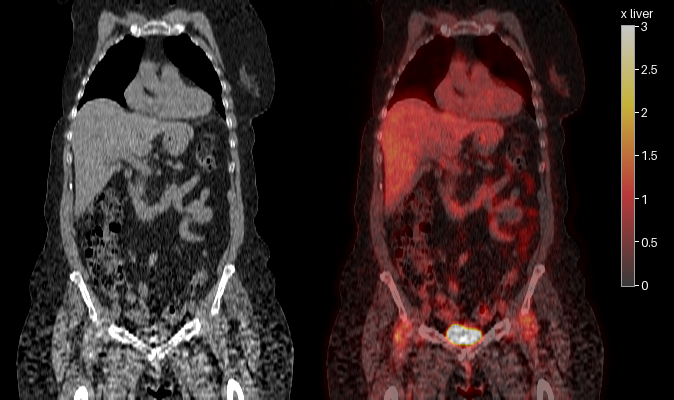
18F-FDG PET/CT, coronal view; left: CT; right: fused PET/CT.
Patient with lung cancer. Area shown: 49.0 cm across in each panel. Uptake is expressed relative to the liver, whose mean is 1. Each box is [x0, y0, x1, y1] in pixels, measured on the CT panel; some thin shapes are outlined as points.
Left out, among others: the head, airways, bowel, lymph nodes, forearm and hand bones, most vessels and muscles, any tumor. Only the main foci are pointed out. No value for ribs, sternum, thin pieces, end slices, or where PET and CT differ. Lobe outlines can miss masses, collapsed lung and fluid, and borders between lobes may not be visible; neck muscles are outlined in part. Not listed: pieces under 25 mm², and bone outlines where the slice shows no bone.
The plane lies in the middle of the trunk.
Urinary bladder, [136, 325, 170, 343], peak above 3 times the liver's mean, the top of the scale. Liver [72, 97, 182, 215]: here 1.0 times the whole liver's mean. Right lower lobe at [78, 100, 85, 108]. Right middle lobe, [83, 75, 130, 105], mean uptake 0.4 times the liver's. The left upper lobe is at outline 180,34 186,34 190,43 202,50 213,71 216,72 216,77 221,87 219,96 224,109 224,118 221,112 218,111 212,87 208,86 205,80 193,80 189,74 184,74 177,65 174,65 173,59 166,52 164,46 166,37 179,37, mean uptake 0.2 times the liver's. The right upper lobe is at [93, 37, 143, 77], mean uptake 0.2 times the liver's. Pancreas: [134, 172, 150, 193] and [173, 162, 183, 171]. The stomach is at [163, 125, 192, 155], mean uptake 0.7 times the liver's. Myocardium, [167, 84, 212, 118], mean uptake 0.8 times the liver's. Right atrium, [124, 75, 150, 115], mean uptake 0.7 times the liver's. The left ventricle is at [180, 91, 207, 115], mean uptake 0.7 times the liver's. Right ventricle [149, 75, 183, 118]: mean uptake 0.7 times the liver's. The aorta is at [140, 62, 162, 93], mean uptake 0.6 times the liver's. Left external iliac artery at [188, 300, 194, 305]. The right external iliac artery is at [112, 303, 116, 308]. The left external iliac or femoral vein is at [188, 303, 194, 315]. The right external iliac or femoral vein is at [113, 306, 120, 318]. Portal and splenic vein [120, 153, 150, 171] and [166, 159, 172, 165]: mean uptake 0.7 times the liver's. Pulmonary artery at [162, 66, 176, 74]. The left gluteus medius is at [235, 291, 244, 305]. Left gluteus minimus at [224, 281, 233, 308]. The right gluteus minimus is at [73, 287, 82, 318]. Left iliopsoas, outline 217,278 220,278 219,290 216,296 213,297 208,312 209,321 207,327 205,327 201,319 196,315 195,309 206,294 212,290 and [209, 328, 227, 361], mean uptake 0.5 times the liver's. Right iliopsoas [90, 294, 112, 324] and [83, 344, 98, 368]: mean uptake 0.6 times the liver's. Left acetabulum and pubic bone outline 194,319 200,322 197,333 189,336 188,340 180,340 179,343 171,346 164,353 163,358 158,358 157,347 164,347 171,340 171,337 175,337 184,325 189,325: mean uptake 0.4 times the liver's. Left ilium, outline 225,266 233,266 233,271 225,281 224,290 219,297 218,311 215,312 215,315 212,315 212,303 217,296, mean uptake 0.5 times the liver's. Right acetabulum and pubic bone, outline 111,325 114,325 115,328 123,328 133,337 137,337 137,340 145,344 146,347 152,347 155,350 154,358 149,358 142,349 137,349 132,343 122,343 121,340 116,340 116,337 111,336 109,333, mean uptake 0.5 times the liver's. The right ilium is at outline 72,272 79,272 85,284 85,290 96,312 96,321 92,321 90,318 89,306 83,299 80,287 74,280 71,280 70,275, mean uptake 0.6 times the liver's. Left femur, [227, 378, 243, 399], mean uptake 0.2 times the liver's. Right femur: [74, 384, 88, 399] and [97, 331, 100, 336]. Sternum: [139, 22, 170, 33]. The right ribs are at [116, 37, 122, 43] and [100, 53, 104, 58] and [89, 66, 93, 74] and [83, 78, 88, 83] and [78, 91, 82, 99] and [72, 106, 75, 118] and [67, 131, 70, 140] and [67, 156, 70, 161]. Left ribs: [191, 37, 196, 43] and [206, 53, 211, 58] and [215, 69, 219, 74] and [221, 81, 224, 90] and [223, 100, 227, 108] and [226, 119, 231, 127] and [231, 141, 234, 146] and [229, 162, 233, 171].